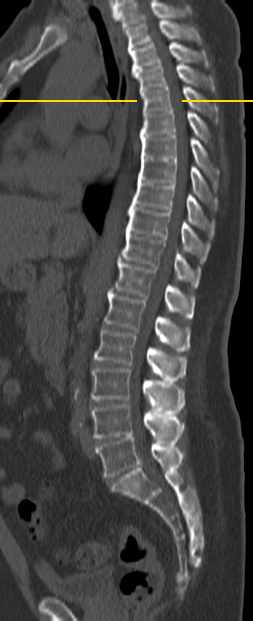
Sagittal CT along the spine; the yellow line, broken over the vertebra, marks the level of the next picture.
The line runs through the body of T5.
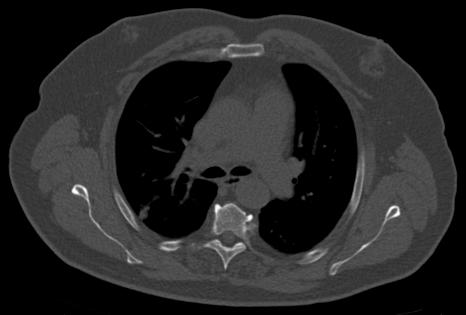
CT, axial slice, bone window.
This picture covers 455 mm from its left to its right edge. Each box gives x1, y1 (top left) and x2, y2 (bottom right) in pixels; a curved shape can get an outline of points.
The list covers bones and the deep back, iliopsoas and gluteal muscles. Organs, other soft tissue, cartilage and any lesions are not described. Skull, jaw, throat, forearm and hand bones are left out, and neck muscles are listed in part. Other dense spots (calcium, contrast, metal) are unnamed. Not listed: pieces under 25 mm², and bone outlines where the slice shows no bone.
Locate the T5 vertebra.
At x1=212 y1=204 x2=251 y2=237 and outline 214,239 225,247 244,244 245,249 235,254 225,267 223,259 213,247 200,247 197,251 192,249 192,244 205,244.
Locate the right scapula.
Outline 76,184 87,189 91,215 100,227 141,262 128,262 125,250 92,221 87,202 72,192.
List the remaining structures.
Right 5th rib: x1=160 y1=241 x2=182 y2=251
Sternum: x1=226 y1=43 x2=263 y2=58
Left 5th rib: x1=298 y1=248 x2=327 y2=263
Left 4th rib: x1=351 y1=153 x2=364 y2=215
Right deep back muscles: x1=186 y1=250 x2=220 y2=274
Right 4th rib: x1=115 y1=191 x2=139 y2=231
Left scapula: outline 392,205 398,206 399,215 389,219 375,239 330,274 329,270 334,263 351,256 377,234 387,209
Left deep back muscles: x1=231 y1=255 x2=265 y2=278